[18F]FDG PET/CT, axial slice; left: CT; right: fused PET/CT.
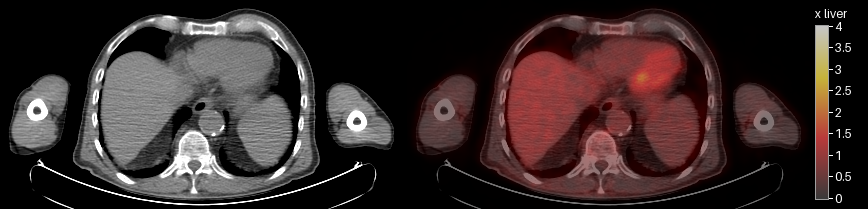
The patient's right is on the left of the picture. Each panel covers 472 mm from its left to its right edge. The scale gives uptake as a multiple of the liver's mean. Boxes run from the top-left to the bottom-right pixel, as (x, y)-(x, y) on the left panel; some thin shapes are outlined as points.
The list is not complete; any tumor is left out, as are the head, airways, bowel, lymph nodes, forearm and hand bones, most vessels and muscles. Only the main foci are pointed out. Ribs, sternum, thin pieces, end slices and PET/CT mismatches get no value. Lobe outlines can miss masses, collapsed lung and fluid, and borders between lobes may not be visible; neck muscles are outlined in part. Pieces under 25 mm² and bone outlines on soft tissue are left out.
Level of the lung bases and upper abdomen.
Liver, (101, 51)-(185, 162), mean uptake on this slice 1.0 times the whole liver's mean. Left lower lobe: outline (280, 83) (298, 85) (300, 100) (295, 141) (281, 166) (273, 171) (257, 173) (277, 164) (292, 144) (293, 115) (287, 101) (275, 91) and outline (220, 150) (228, 163) (244, 172) (252, 173) (252, 175) (237, 175) (226, 169) (220, 158). Right lower lobe at (125, 161)-(167, 177) and (174, 108)-(191, 132) and (100, 136)-(103, 145). Right middle lobe, (109, 28)-(169, 63), mean uptake 0.3 times the liver's. Left upper lobe at (279, 49)-(298, 82). Spleen (238, 101)-(288, 163): mean uptake 0.6 times the liver's. Stomach at (238, 101)-(263, 121). Myocardium, (220, 44)-(273, 96), peak uptake 2.0 times the liver's mean. Right atrium at (182, 68)-(192, 76). Left ventricle at (243, 51)-(268, 75). The right ventricle is at (187, 38)-(254, 78), mean uptake 0.7 times the liver's. Aorta (200, 110)-(223, 134): mean uptake 0.7 times the liver's. Inferior vena cava: (173, 87)-(191, 104). Left deep back muscles (198, 177)-(244, 192): mean uptake 0.3 times the liver's. Right deep back muscles (152, 177)-(189, 191): mean uptake 0.4 times the liver's. Left humerus, (347, 110)-(366, 130), mean uptake 0.2 times the liver's. Right humerus, (27, 98)-(47, 120), mean uptake 0.2 times the liver's. Sternum: (187, 22)-(220, 34). The vertebrae (parts of two levels) are at (176, 132)-(214, 176) and (191, 187)-(195, 192), mean uptake 0.7 times the liver's. Right ribs at (108, 36)-(122, 52) and (96, 69)-(102, 81) and (93, 90)-(98, 103) and (92, 113)-(96, 126) and (95, 139)-(101, 155) and (160, 158)-(177, 177) and (116, 173)-(133, 183). The left ribs are at (272, 32)-(287, 50) and (297, 65)-(303, 81) and (301, 96)-(306, 108) and (298, 117)-(302, 130) and (294, 141)-(300, 154) and (210, 157)-(232, 178) and (270, 167)-(285, 178).